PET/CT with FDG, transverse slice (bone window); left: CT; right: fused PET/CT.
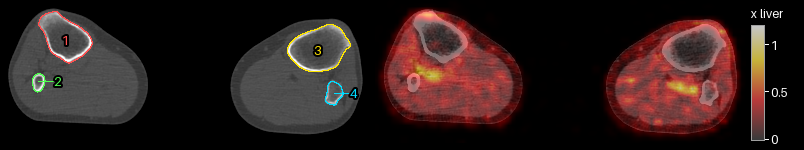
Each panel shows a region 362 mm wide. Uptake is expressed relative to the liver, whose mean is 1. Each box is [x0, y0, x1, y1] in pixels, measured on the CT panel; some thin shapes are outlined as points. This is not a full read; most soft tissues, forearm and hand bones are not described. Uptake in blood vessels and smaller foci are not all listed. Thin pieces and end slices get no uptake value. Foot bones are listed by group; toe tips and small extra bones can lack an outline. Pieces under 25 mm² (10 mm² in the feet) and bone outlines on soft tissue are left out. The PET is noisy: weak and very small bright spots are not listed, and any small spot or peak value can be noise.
Lower legs.
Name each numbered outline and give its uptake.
1: right tibia, about 0.1 x liver
2: right fibula
3: left tibia, about 0.1 x liver
4: left fibula, about 0.1 x liver